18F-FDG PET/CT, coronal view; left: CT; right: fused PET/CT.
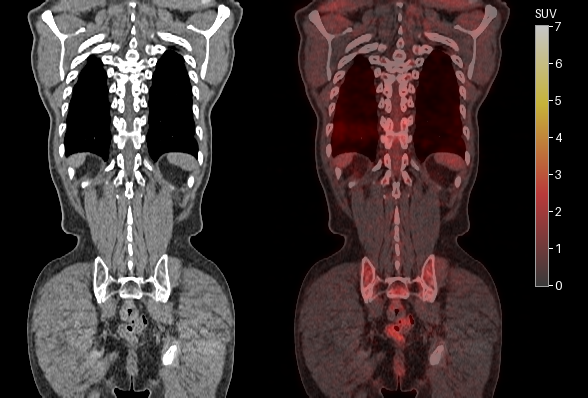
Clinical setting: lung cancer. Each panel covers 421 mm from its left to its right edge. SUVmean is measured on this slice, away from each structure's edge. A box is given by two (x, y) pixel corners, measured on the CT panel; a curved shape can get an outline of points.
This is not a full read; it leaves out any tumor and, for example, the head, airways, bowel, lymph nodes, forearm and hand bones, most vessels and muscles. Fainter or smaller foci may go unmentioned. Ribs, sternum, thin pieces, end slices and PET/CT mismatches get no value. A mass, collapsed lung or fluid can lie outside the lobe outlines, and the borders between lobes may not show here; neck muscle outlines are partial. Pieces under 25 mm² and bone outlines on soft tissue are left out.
The plane lies in the back part of the trunk.
Outlined structures:
Liver: (68, 152)-(84, 166); SUVmean about 1.5
Left lower lobe: (146, 53)-(197, 159); SUVmean about 0.6
Right lower lobe: (64, 60)-(110, 159); SUVmean about 0.9
Left upper lobe: (165, 47)-(177, 52)
Right upper lobe: (84, 53)-(98, 67)
Spleen: (167, 152)-(196, 170); SUVmean about 1.4
Left deep back muscles: (132, 182)-(170, 275) and (136, 6)-(154, 48); SUVmean about 0.5
Right deep back muscles: (87, 188)-(127, 275) and (110, 9)-(130, 48); SUVmean about 0.5
Left gluteus maximus: (165, 268)-(227, 397); SUVmean about 0.4
Right gluteus maximus: (37, 263)-(105, 395); SUVmean about 0.4
Left gluteus medius: (169, 257)-(183, 284)
Left ilium: (154, 253)-(169, 301); SUVmean about 1.7
Left ischium: (162, 344)-(175, 365)
Right ilium: (93, 255)-(106, 301); SUVmean about 1.7
Sacrum: (103, 276)-(158, 299); SUVmean about 1.2
Left scapula: outline (219, 6) (227, 8) (228, 14) (208, 39) (205, 72) (202, 78) (201, 68) (206, 57) (206, 38) (202, 33) (190, 29) (189, 26) (193, 26) (198, 30) (207, 30) (214, 22); SUVmean about 0.8
Right scapula: outline (47, 9) (50, 11) (51, 18) (60, 34) (74, 34) (82, 28) (82, 31) (79, 31) (76, 35) (66, 37) (62, 43) (62, 80) (59, 68) (62, 50) (60, 39) (53, 33) (41, 16); SUVmean about 0.8
Vertebrae (parts of 17 levels): (129, 2)-(134, 7) and (131, 13)-(133, 22) and (131, 26)-(134, 35) and (151, 34)-(153, 38) and (129, 38)-(136, 48) and (111, 43)-(119, 52) and (145, 45)-(152, 55) and (125, 49)-(138, 61) and (111, 58)-(147, 74) and (113, 73)-(126, 83) and (131, 73)-(143, 85) and (117, 84)-(124, 97) and (132, 84)-(139, 97) and (134, 98)-(138, 112) and (118, 99)-(123, 112) and (117, 118)-(127, 132) and (131, 118)-(140, 132) and (118, 133)-(140, 147) and (117, 154)-(122, 166) and (134, 154)-(140, 168) and (113, 171)-(122, 185) and (136, 171)-(145, 185) and (124, 182)-(133, 196) and (128, 207)-(131, 222) and (127, 225)-(131, 241) and (128, 244)-(131, 254) and (128, 261)-(131, 269); SUVmean about 1.4
Right ribs: outline (99, 34) (102, 34) (102, 40) (92, 42) (88, 46) (85, 46) (80, 52) (78, 52) (78, 49) (82, 43) (84, 43) (87, 39) (98, 36) and (96, 43)-(110, 52) and (102, 54)-(111, 63) and (71, 56)-(84, 68) and (107, 68)-(113, 76) and (66, 71)-(75, 83) and (110, 83)-(115, 93) and (63, 88)-(70, 98) and (112, 98)-(116, 108) and (61, 103)-(66, 115) and (113, 116)-(118, 127) and (59, 124)-(64, 136) and (113, 135)-(116, 142) and (59, 145)-(63, 157) and (106, 161)-(114, 170) and (68, 167)-(72, 177) and (82, 184)-(84, 187)
Left ribs: outline (160, 34) (169, 34) (175, 38) (184, 39) (188, 43) (191, 50) (188, 50) (185, 46) (175, 42) (174, 40) (164, 40) (160, 37) and (154, 45)-(163, 53) and (185, 56)-(194, 67) and (148, 56)-(155, 67) and (144, 69)-(150, 78) and (189, 71)-(196, 82) and (141, 83)-(147, 93) and (193, 86)-(197, 98) and (140, 94)-(145, 106) and (193, 105)-(197, 119) and (140, 116)-(145, 125) and (196, 128)-(201, 140) and (142, 135)-(143, 142) and (198, 152)-(202, 164) and (143, 161)-(150, 168) and (188, 176)-(192, 187)